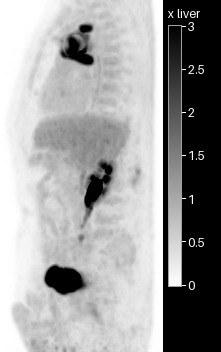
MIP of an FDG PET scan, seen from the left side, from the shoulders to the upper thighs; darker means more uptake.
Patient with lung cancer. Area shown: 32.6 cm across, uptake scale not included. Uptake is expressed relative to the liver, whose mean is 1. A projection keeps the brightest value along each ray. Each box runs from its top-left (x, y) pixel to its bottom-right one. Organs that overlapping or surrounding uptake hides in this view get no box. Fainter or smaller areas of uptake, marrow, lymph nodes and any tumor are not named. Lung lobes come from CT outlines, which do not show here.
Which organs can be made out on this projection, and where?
| Structure | Location | Uptake |
|---|---|---|
| liver | (29, 110) to (129, 182) | projected value about 1.1 x the liver's mean |
| urinary bladder | (42, 264) to (91, 297) | peak above 3 times the liver's mean, the top of the scale |
| kidney region | (74, 156) to (119, 210) | peak above 3 times the liver's mean, the top of the scale |
Increased uptake at the level of the chest covers (59, 29) to (93, 65) (peak above 3 times the liver's mean, the top of the scale). A focus of increased uptake lies at the level of the chest, at (77, 22) to (93, 32); peak above 3 times the liver's mean, the top of the scale.